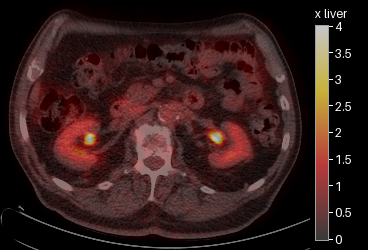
18F-FDG PET/CT, transverse slice; PET fused with CT.
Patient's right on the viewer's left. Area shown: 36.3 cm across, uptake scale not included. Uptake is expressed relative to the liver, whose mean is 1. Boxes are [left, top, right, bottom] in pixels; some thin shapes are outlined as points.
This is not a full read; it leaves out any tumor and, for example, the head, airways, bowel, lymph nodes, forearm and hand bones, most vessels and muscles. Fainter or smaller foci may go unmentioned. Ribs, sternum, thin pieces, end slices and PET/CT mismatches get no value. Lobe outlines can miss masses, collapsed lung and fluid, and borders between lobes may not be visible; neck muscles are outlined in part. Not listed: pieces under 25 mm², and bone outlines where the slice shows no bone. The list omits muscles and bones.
Abdomen.
Left kidney, [208, 121, 250, 168], mean uptake 1.2 times the liver's. Right kidney [53, 120, 99, 169]: mean uptake 1.2 times the liver's. Liver: [30, 85, 39, 106]. Pancreas [126, 83, 158, 105]: mean uptake 0.6 times the liver's. Aorta [158, 103, 177, 123]: mean uptake 0.8 times the liver's. Inferior vena cava: [128, 106, 144, 116].
Increased uptake in or close to the left kidney lies at [209, 132, 222, 144]; peak above 4 times the liver's mean, the top of the scale. On PET there is increased uptake at [84, 133, 95, 144], in or next to the right kidney (peak above 4 times the liver's mean, the top of the scale).